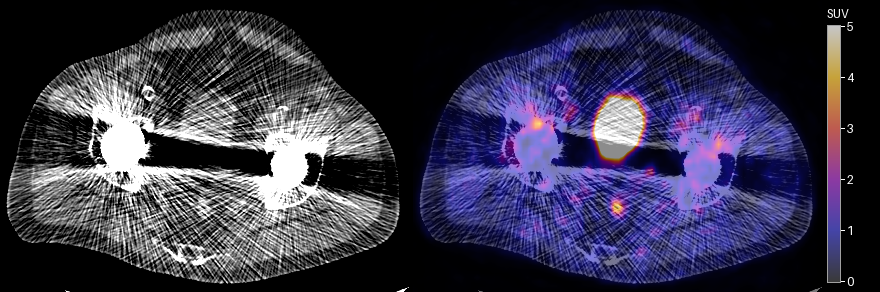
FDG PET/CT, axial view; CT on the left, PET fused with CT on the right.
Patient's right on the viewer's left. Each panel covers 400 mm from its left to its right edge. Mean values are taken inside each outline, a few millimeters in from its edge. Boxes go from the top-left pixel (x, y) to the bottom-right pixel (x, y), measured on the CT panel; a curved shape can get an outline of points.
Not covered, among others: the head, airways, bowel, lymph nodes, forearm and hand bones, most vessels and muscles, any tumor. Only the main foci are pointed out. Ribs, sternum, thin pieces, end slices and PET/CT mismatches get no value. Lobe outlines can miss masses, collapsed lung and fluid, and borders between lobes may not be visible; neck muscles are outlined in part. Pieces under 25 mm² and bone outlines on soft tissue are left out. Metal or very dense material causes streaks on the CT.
The slice passes through the pelvis.
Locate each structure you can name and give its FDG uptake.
[{"structure": "bladder", "location": "(180, 94) to (231, 161)", "uptake": "peak above the display maximum of SUV 5"}, {"structure": "left external iliac or femoral artery", "location": "(273, 107) to (289, 121)"}, {"structure": "right external iliac or femoral artery", "location": "(143, 87) to (155, 100)"}, {"structure": "left external iliac vein", "location": "(257, 118) to (273, 132)"}, {"structure": "right external iliac vein", "location": "(153, 101) to (159, 111)"}, {"structure": "left gluteus maximus", "location": "(231, 218) to (353, 264)", "uptake": "mean SUV 0.8"}, {"structure": "right gluteus maximus", "location": "(36, 187) to (152, 252)", "uptake": "mean SUV 0.9"}, {"structure": "left gluteus minimus", "location": "(325, 141) to (347, 183)"}, {"structure": "left iliopsoas muscle", "location": "(300, 112) to (335, 129)", "uptake": "mean SUV 0.9"}, {"structure": "right iliopsoas muscle", "location": "(99, 82) to (129, 106)"}, {"structure": "left pelvic bone", "location": "(260, 132) to (330, 211)", "uptake": "mean SUV 1.3"}, {"structure": "right pelvic bone", "location": "(90, 101) to (153, 191)", "uptake": "mean SUV 1.3"}, {"structure": "sacrum", "location": "(163, 244) to (212, 264)", "uptake": "mean SUV 0.8"}, {"structure": "left femur", "location": "(269, 149) to (292, 173)"}, {"structure": "right femur", "location": "(104, 124) to (148, 162)", "uptake": "mean SUV 1.1"}]